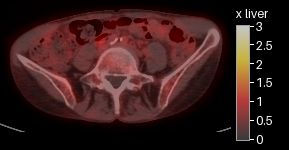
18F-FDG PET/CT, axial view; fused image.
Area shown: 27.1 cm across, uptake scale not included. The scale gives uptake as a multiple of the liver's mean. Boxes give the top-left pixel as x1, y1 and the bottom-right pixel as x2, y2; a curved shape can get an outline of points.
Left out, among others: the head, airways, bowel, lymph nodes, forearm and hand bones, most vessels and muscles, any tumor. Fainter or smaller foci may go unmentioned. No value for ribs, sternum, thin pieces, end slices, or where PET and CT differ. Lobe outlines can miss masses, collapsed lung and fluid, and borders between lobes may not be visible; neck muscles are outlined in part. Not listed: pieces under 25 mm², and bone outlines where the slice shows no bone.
Level of the iliac crests.
[{"structure": "left common iliac artery", "location": "x1=120 y1=37 x2=126 y2=42"}, {"structure": "right common iliac artery", "location": "x1=111 y1=37 x2=116 y2=43"}, {"structure": "right iliac vein", "location": "x1=98 y1=46 x2=104 y2=53"}, {"structure": "left paraspinal muscles", "location": "x1=122 y1=96 x2=156 y2=119", "uptake": "about 0.3 x liver"}, {"structure": "right paraspinal muscles", "location": "x1=76 y1=90 x2=112 y2=119", "uptake": "about 0.3 x liver"}, {"structure": "left gluteus medius", "location": "outline 207,53 209,55 204,64 185,87 173,96 176,85 188,68"}, {"structure": "right gluteus medius", "location": "outline 31,71 42,75 56,89 60,96 59,99 54,98 35,80 30,73"}, {"structure": "left psoas muscle", "location": "x1=144 y1=44 x2=165 y2=69", "uptake": "about 0.3 x liver"}, {"structure": "right psoas muscle", "location": "x1=74 y1=44 x2=95 y2=69", "uptake": "about 0.4 x liver"}, {"structure": "left iliac bone", "location": "outline 213,28 219,37 217,43 183,72 166,105 161,108 158,97 163,80 202,45", "uptake": "about 0.5 x liver"}, {"structure": "right iliac bone", "location": "outline 17,55 63,78 70,87 74,104 67,105 53,84 41,73 24,65", "uptake": "about 0.6 x liver"}, {"structure": "vertebra", "location": "outline 111,48 125,50 133,58 137,70 152,78 152,81 139,87 125,86 118,96 117,113 109,91 104,87 91,86 81,79 94,69 101,55", "uptake": "about 0.6 x liver"}]